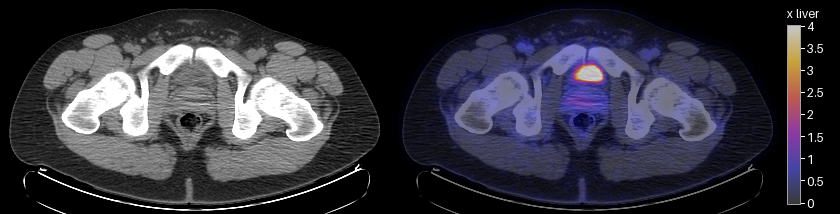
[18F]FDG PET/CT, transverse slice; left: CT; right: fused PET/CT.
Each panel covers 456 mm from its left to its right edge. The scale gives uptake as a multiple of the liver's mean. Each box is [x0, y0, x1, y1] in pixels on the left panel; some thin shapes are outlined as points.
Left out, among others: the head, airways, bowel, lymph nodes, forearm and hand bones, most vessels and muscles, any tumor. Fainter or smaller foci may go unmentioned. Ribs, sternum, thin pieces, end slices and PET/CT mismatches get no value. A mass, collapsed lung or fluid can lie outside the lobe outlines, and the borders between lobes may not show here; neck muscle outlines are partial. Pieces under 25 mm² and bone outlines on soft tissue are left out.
Pelvic level.
Outlined structures:
- Urinary bladder: [174, 63, 213, 86]; peak above 4 times the liver's mean, the top of the scale
- Left femoral artery: [258, 48, 266, 56]
- Right femoral artery: [124, 43, 132, 51]
- Left femoral vein: [246, 49, 258, 60]
- Right femoral vein: [131, 46, 140, 54]
- Left gluteus maximus: [208, 140, 312, 180]; mean uptake 0.2 times the liver's
- Right gluteus maximus: [64, 135, 172, 178]; mean uptake 0.2 times the liver's
- Left iliopsoas: [267, 53, 297, 89]; mean uptake 0.2 times the liver's
- Right iliopsoas: [95, 45, 122, 67]; mean uptake 0.3 times the liver's
- Left acetabulum, ischium and pubic bone: outline 203,48 216,50 246,76 242,100 244,103 253,103 261,118 249,137 237,137 232,130 235,120 235,94 238,89 236,73 230,70 225,76 218,75 196,56 197,51; mean uptake 0.4 times the liver's
- Right acetabulum and ischium: [120, 73, 147, 135]; mean uptake 0.5 times the liver's
- Right pubic bone: [150, 46, 190, 74]; mean uptake 0.5 times the liver's
- Left femur: [250, 77, 322, 141]; mean uptake 0.2 times the liver's
- Right femur: [62, 71, 135, 133]; mean uptake 0.3 times the liver's